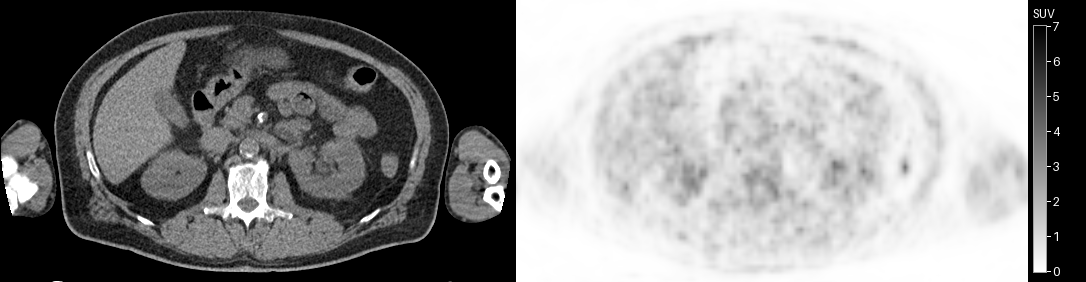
18F-FDG PET/CT, transverse slice; CT on the left, PET in inverted gray scale on the right.
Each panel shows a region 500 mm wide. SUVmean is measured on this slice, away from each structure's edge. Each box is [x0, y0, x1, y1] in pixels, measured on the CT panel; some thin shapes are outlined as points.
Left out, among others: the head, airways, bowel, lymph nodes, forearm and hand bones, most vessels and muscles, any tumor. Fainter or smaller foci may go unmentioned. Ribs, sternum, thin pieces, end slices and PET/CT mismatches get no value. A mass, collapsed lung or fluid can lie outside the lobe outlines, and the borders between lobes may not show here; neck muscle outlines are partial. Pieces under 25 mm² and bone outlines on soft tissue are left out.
Abdomen.
| Structure | Location | Uptake |
|---|---|---|
| gallbladder | [154, 91, 185, 123] | mean SUV 1.3 |
| left kidney | [289, 141, 365, 197] | mean SUV 1.6 |
| right kidney | [141, 149, 207, 199] | mean SUV 1.9 |
| liver | [92, 41, 185, 183] | mean SUV 1.4 |
| pancreas | [221, 95, 253, 128] | mean SUV 1.4 |
| stomach with its contents | [204, 47, 288, 100] | mean SUV 1.1 |
| aorta | [240, 138, 259, 156] | mean SUV 1.6 |
| IVC | [204, 127, 231, 150] | mean SUV 1.3 |
| left paraspinal muscles | [254, 217, 336, 257] | mean SUV 1.1 |
| right paraspinal muscles | [166, 217, 243, 254] | mean SUV 0.9 |
| left psoas muscle | [272, 174, 293, 205] | mean SUV 1.3 |
| right psoas muscle | [208, 174, 223, 203] | mean SUV 1.4 |
| right humerus | [4, 167, 37, 201] | mean SUV 0.4 |
| vertebra | outline 260,161 265,161 268,167 265,203 271,209 291,214 291,217 277,214 268,220 265,216 254,216 246,225 242,217 231,213 225,217 214,211 204,213 206,207 227,207 231,202 229,167 | mean SUV 2.3 |
| right ribs | [87, 152, 97, 176] and [138, 217, 151, 223] | - |
| left rib | [361, 209, 379, 220] | - |